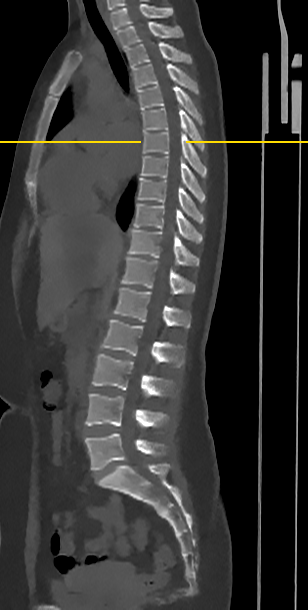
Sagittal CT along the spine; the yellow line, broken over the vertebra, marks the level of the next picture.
The line crosses the T7 vertebral body.
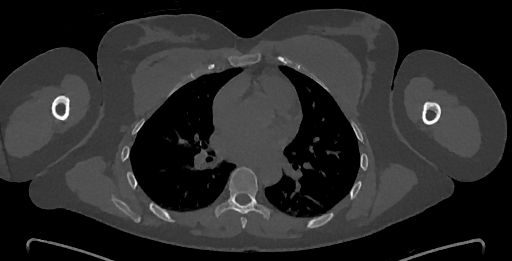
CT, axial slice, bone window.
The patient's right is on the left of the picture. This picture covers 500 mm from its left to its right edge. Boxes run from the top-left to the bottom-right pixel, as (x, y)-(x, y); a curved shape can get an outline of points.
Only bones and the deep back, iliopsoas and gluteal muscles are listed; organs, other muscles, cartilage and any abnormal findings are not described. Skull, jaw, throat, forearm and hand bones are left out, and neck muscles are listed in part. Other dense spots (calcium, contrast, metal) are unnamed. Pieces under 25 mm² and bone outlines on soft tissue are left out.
Structures:
Part of T6: (241, 218)-(246, 227)
T7 vertebra: (216, 167)-(269, 217)
Left 3rd rib: (294, 64)-(328, 90)
Left 4th rib: (351, 120)-(362, 141)
Left 5th rib: (360, 153)-(367, 170)
Left 6th rib: (351, 181)-(360, 198)
Left 7th rib: (308, 213)-(333, 227)
Right 3rd rib: (169, 73)-(194, 95)
Right 4th rib: (132, 119)-(143, 133)
Right 5th rib: (121, 147)-(128, 161)
Right 6th rib: (127, 171)-(136, 189)
Right 7th rib: (149, 202)-(174, 221)
Sternum: (228, 53)-(260, 66)
Left humerus: (422, 101)-(441, 125)
Right humerus: (50, 95)-(69, 120)
Right scapula: (112, 196)-(140, 221)
Left deep back muscles: (249, 214)-(285, 233)
Right deep back muscles: (203, 211)-(239, 232)